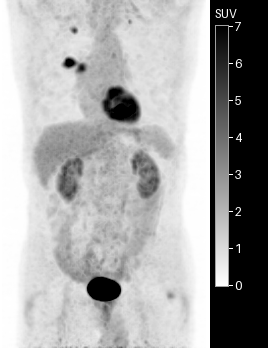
FDG PET maximum intensity projection (MIP), seen from the front, from the shoulders to the upper thighs; darker means more uptake.
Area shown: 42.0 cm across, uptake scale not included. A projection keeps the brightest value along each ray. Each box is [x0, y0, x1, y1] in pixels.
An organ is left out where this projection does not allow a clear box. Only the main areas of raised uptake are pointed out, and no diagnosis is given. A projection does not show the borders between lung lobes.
[{"structure": "heart", "location": "[76, 80, 142, 128]", "uptake": "peak above the display maximum of SUV 7"}, {"structure": "liver", "location": "[32, 121, 123, 197]", "uptake": "around SUV 2.7 as projected"}, {"structure": "spleen", "location": "[130, 123, 176, 164]", "uptake": "around SUV 1.9 as projected"}, {"structure": "left kidney", "location": "[129, 150, 162, 207]", "uptake": "SUV up to 5.0 here"}, {"structure": "right kidney", "location": "[54, 155, 87, 210]", "uptake": "SUV up to 5.5 here"}, {"structure": "bladder", "location": "[85, 272, 121, 303]", "uptake": "peak above the display maximum of SUV 7"}]
A focus of increased uptake lies in the right lung field, in or next to the upper lobe of the right lung, at [62, 56, 87, 74]; peak above the display maximum of SUV 7. Focal uptake in the right lung field, in or next to the upper lobe of the right lung, at [70, 26, 77, 33]: SUV up to 5.6 here.